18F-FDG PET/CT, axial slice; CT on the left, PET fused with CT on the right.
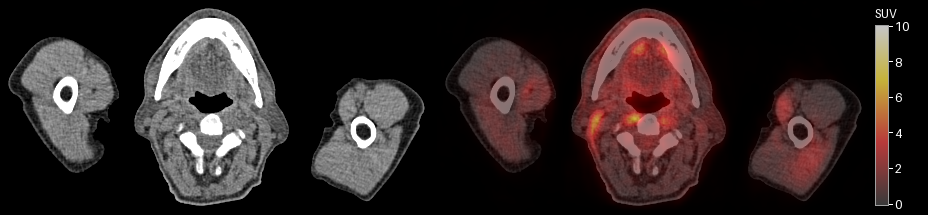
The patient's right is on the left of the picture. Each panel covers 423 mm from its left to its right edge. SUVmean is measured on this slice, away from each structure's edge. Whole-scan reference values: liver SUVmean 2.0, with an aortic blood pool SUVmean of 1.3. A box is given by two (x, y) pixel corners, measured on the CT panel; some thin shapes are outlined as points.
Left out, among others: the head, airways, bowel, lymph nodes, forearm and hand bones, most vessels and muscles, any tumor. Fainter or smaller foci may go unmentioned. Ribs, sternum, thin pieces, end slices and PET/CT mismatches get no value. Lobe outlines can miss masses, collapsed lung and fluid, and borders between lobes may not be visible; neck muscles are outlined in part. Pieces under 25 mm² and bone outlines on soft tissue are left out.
Level of the upper cervical spine.
Left humerus, (351, 117)-(375, 148), mean SUV 0.7. The right humerus is at (54, 76)-(77, 114), mean SUV 0.7. Cervical vertebrae (parts of two levels) at (200, 114)-(222, 135) and (180, 132)-(194, 139) and (224, 134)-(236, 139) and (181, 137)-(203, 171) and (217, 139)-(240, 156) and (215, 166)-(220, 175).
Focal uptake at the level of the upper neck, right of the midline, next to the spine, at (185, 109)-(205, 126): SUV up to 6.8 here. A focus of increased uptake lies at the level of the upper neck, far right of the midline, at (151, 109)-(167, 146); SUV up to 6.1 here. There is a focus of increased uptake at the level of the upper neck, over 4 cm in front of the spine, near the midline (SUV up to 5.0 here), at (191, 40)-(213, 63). There is a focus of increased uptake at the level of the upper neck, over 4 cm in front of the spine (SUV up to 4.8 here), at (219, 42)-(237, 69). There is a focus of increased uptake at the level of the upper neck, left of the midline, next to the spine (SUV up to 4.5 here), at (221, 99)-(238, 128). There is a focus of increased uptake at the level of the upper neck, right of the midline, in front of the spine (SUV up to 3.6 here), at (186, 78)-(210, 101).